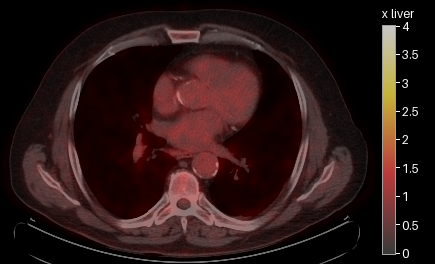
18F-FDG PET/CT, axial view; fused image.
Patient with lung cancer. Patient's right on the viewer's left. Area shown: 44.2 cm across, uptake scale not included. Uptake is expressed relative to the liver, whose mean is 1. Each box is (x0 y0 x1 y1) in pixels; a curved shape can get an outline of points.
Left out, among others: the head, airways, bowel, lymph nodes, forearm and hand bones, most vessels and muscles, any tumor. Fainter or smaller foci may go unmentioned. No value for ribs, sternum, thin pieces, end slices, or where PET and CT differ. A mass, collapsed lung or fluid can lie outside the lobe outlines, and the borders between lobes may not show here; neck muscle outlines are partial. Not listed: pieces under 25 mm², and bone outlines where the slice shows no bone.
The slice passes through the chest.
The left lower lobe is at (210 138 299 216), mean uptake 0.3 times the liver's. The right lower lobe is at (79 139 176 218) and (157 139 162 145), mean uptake 0.3 times the liver's. The right middle lobe is at (76 46 180 142), mean uptake 0.2 times the liver's. Left upper lobe, (228 51 300 143), mean uptake 0.2 times the liver's. Right upper lobe at (90 47 157 76) and (75 121 96 150). Myocardium (207 65 258 123): mean uptake 0.6 times the liver's. Left atrium, (170 109 221 147), mean uptake 0.8 times the liver's. Right atrium (150 74 174 111): mean uptake 0.7 times the liver's. The left ventricle is at (204 77 246 115), mean uptake 0.9 times the liver's. Right ventricle (185 55 231 84): mean uptake 0.7 times the liver's. The aorta is at (191 152 217 178) and (177 82 202 108), mean uptake 0.8 times the liver's. Left deep back muscles (188 219 221 239): mean uptake 0.4 times the liver's. Right deep back muscles (147 218 179 236): mean uptake 0.4 times the liver's. Left scapula at outline 331,163 333,164 333,168 330,176 325,181 317,184 307,196 299,199 312,188 321,177 324,169. Right scapula at outline 39,166 58,183 61,189 70,198 78,203 72,202 61,191 48,184 43,179 39,171. Sternum at (167 29 200 43). Vertebrae (parts of two levels) (155 171 212 224) and (181 217 185 228): mean uptake 0.8 times the liver's. The right ribs are at (94 51 112 65) and (70 83 79 118) and outline 69,144 75,151 81,174 82,188 85,194 79,186 71,165 and outline 165,193 167,203 149,225 122,226 121,220 135,219 145,214. Left ribs: outline 291,74 294,75 298,82 304,97 304,117 300,109 298,94 and outline 306,143 304,160 297,180 290,192 292,187 291,176 300,149 and outline 200,194 225,216 239,221 254,220 255,227 245,230 216,224 200,205.